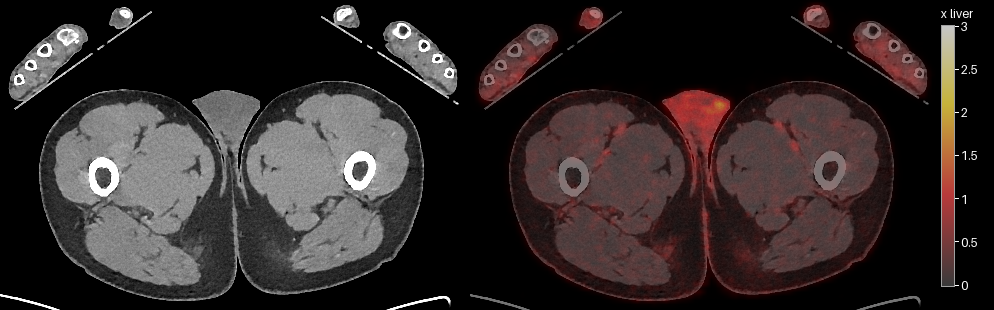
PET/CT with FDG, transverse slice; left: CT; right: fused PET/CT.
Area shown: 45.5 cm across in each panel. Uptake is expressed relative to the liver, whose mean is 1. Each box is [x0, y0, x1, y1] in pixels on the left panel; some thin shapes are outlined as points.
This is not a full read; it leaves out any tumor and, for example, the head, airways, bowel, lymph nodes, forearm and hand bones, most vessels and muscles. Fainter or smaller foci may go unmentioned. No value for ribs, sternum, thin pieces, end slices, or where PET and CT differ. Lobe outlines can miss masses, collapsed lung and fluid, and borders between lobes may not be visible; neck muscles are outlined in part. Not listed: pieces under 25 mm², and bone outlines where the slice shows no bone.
Upper thighs.
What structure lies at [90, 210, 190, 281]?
Right gluteus maximus, mean uptake 0.2 times the liver's.
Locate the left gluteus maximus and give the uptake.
At [302, 202, 378, 264]; mean uptake 0.2 times the liver's.
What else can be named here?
Left femur: [345, 149, 376, 189]; mean uptake 0.1 times the liver's
Right femur: [88, 156, 119, 195]; mean uptake 0.1 times the liver's